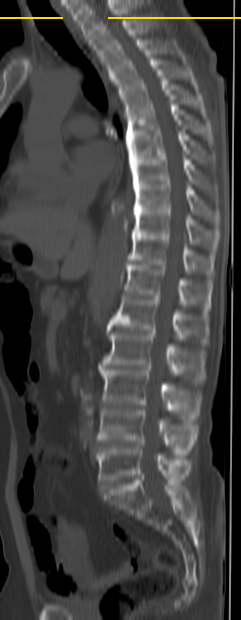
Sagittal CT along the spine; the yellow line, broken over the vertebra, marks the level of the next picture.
The slice is at T1.
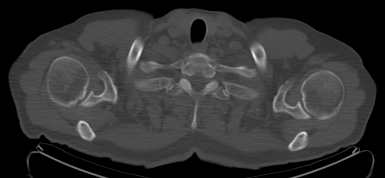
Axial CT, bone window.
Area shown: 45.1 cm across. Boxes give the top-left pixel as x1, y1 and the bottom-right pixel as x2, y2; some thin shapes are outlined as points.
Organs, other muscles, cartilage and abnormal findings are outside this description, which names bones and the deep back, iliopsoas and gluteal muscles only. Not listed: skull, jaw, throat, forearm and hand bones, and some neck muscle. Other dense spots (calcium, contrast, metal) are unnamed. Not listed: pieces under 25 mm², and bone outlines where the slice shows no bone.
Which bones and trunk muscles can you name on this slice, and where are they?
| Structure | Location |
|---|---|
| part of C7 | x1=187 y1=53 x2=209 y2=60 |
| T1 | x1=181 y1=62 x2=214 y2=77 and x1=185 y1=88 x2=192 y2=94 and x1=203 y1=89 x2=208 y2=94 |
| part of T2 | x1=166 y1=79 x2=190 y2=94 and x1=205 y1=82 x2=227 y2=99 and x1=191 y1=103 x2=197 y2=128 |
| left rib 1 | x1=217 y1=65 x2=264 y2=77 |
| left rib 2 | x1=225 y1=83 x2=255 y2=99 |
| right rib 1 | x1=141 y1=61 x2=164 y2=71 and x1=169 y1=62 x2=181 y2=67 |
| right rib 2 | x1=136 y1=78 x2=170 y2=90 |
| left clavicle | x1=250 y1=43 x2=265 y2=69 |
| right clavicle | x1=128 y1=38 x2=142 y2=70 |
| left humerus | x1=300 y1=71 x2=343 y2=119 |
| right humerus | x1=47 y1=56 x2=89 y2=107 |
| left scapula | x1=273 y1=88 x2=311 y2=119 and x1=288 y1=131 x2=308 y2=150 |
| right scapula | x1=76 y1=74 x2=117 y2=107 and x1=77 y1=120 x2=94 y2=140 |
| left paraspinal muscles | x1=200 y1=98 x2=225 y2=128 |
| right paraspinal muscles | x1=166 y1=94 x2=191 y2=125 |